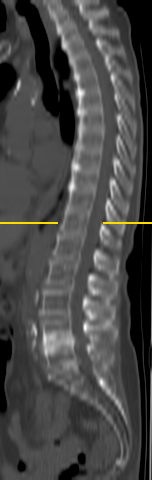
The yellow line on this side view shows where the following axial slice lies.
The line runs through the body of T12.
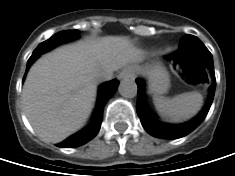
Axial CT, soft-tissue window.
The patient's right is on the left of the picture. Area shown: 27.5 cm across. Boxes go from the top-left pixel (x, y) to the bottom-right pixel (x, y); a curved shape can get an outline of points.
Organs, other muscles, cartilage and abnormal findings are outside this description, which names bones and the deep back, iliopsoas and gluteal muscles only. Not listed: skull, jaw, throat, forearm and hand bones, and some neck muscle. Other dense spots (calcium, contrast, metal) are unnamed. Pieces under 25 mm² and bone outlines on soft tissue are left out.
Anatomy:
Part of T11: (118, 137) to (126, 153)
T12 vertebra: (105, 100) to (137, 142)
Left 7th rib: (189, 29) to (198, 35)
Left 8th rib: (206, 44) to (213, 53)
Left 9th rib: (215, 70) to (219, 82)
Left 10th rib: (206, 104) to (213, 120)
Left 11th rib: (170, 138) to (184, 144)
Left 12th rib: (136, 121) to (142, 130)
Right 7th rib: (39, 33) to (49, 40)
Right 8th rib: (24, 51) to (30, 61)
Right 9th rib: (17, 79) to (20, 92)
Right 10th rib: (22, 116) to (32, 132)
Right 11th rib: (60, 148) to (75, 153)
Right 12th rib: (101, 123) to (104, 131)
Left deep back muscles: (127, 138) to (164, 154)
Right deep back muscles: (82, 141) to (117, 156)